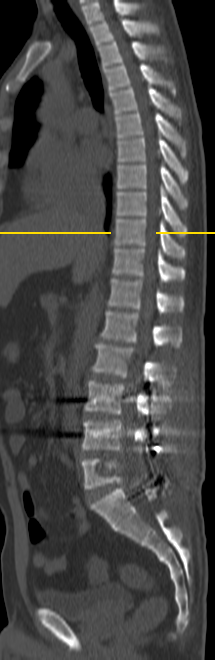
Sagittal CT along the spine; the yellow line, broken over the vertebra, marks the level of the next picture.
The slice is at T10.
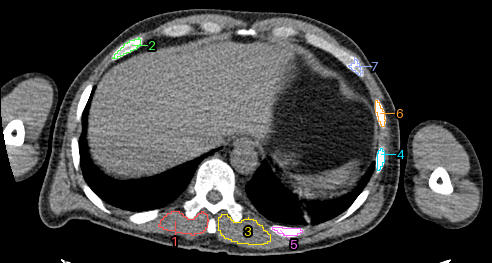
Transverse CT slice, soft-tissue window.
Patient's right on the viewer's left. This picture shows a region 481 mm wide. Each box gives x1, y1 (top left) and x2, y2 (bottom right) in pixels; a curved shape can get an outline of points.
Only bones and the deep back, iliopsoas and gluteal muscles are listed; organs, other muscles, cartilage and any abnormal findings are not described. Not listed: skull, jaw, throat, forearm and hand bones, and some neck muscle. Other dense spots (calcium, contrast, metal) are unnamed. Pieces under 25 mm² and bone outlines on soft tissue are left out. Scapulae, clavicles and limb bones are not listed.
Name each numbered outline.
1: right deep back muscles
2: right 6th rib
3: left deep back muscles
4: left 8th rib
5: left 10th rib
6: left 7th rib
7: left 6th rib
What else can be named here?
Part of T9: x1=207 y1=219 x2=214 y2=232
T10 vertebra: x1=184 y1=159 x2=240 y2=221
Left 9th rib: x1=340 y1=190 x2=368 y2=219
Right 7th rib: x1=77 y1=85 x2=91 y2=116
Right 8th rib: x1=72 y1=137 x2=79 y2=167
Right 9th rib: x1=84 y1=185 x2=108 y2=212
Right 10th rib: x1=129 y1=211 x2=154 y2=223